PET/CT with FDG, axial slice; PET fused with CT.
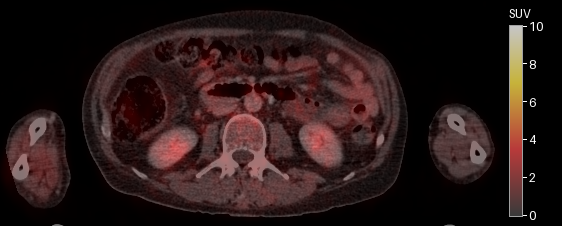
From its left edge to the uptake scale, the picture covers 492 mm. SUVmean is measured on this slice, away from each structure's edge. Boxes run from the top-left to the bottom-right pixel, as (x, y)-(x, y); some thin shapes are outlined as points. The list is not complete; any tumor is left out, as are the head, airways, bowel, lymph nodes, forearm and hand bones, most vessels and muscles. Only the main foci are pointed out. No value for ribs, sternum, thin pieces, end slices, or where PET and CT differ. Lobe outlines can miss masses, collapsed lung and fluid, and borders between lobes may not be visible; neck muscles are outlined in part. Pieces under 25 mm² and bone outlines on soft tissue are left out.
The slice passes through the abdomen.
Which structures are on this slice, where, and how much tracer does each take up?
Left kidney at (298, 123)-(342, 165). Right kidney: (147, 127)-(197, 168). The aorta is at (244, 94)-(262, 111), SUVmean about 1.4. Inferior vena cava at (212, 101)-(236, 114). The left deep back muscles are at (249, 174)-(310, 205), SUVmean about 0.9. Right deep back muscles, (174, 174)-(237, 203), SUVmean about 0.8. The left psoas is at (269, 123)-(291, 157), SUVmean about 0.8. The right psoas is at (203, 124)-(216, 156), SUVmean about 0.8. Vertebra, outline (243, 114) (260, 121) (265, 132) (263, 157) (288, 177) (267, 166) (260, 174) (262, 179) (255, 176) (254, 169) (248, 165) (255, 155) (243, 148) (231, 152) (231, 159) (237, 165) (222, 177) (220, 166) (212, 166) (197, 176) (201, 169) (223, 154) (224, 127) (228, 121), SUVmean about 1.5. The right ribs are at (103, 129)-(110, 136) and (132, 167)-(145, 177). Left ribs at (377, 135)-(382, 145) and (344, 171)-(354, 180).